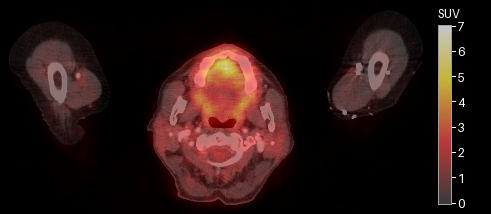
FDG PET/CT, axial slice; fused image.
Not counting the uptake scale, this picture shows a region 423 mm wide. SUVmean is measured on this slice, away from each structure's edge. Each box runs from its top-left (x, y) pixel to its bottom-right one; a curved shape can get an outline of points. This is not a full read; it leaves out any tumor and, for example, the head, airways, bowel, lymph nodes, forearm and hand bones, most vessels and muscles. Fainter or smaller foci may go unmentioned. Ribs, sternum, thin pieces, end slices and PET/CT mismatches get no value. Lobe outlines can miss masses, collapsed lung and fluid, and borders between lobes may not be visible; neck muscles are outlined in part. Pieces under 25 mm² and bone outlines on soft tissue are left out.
Level of the upper cervical spine.
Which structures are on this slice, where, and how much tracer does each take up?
| Structure | Location | Uptake |
|---|---|---|
| left humerus | (368, 51) to (387, 90) | SUVmean 0.6 |
| right humerus | (48, 62) to (66, 103) | SUVmean 0.6 |
| cervical vertebrae (parts of two levels) | outline (231, 133) (240, 135) (244, 142) (248, 136) (252, 136) (255, 143) (247, 147) (244, 143) (240, 157) (233, 163) (217, 166) (213, 164) (214, 162) (221, 164) (237, 154) (228, 141) and (208, 133) to (227, 144) and (196, 135) to (204, 149) | - |
A focus of increased uptake lies at the level of the upper neck, over 4 cm in front of the spine, near the midline, at (206, 59) to (237, 76); peak SUV 5.8 in this picture.